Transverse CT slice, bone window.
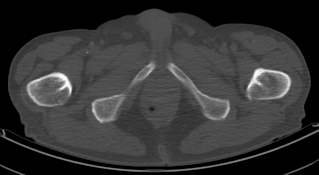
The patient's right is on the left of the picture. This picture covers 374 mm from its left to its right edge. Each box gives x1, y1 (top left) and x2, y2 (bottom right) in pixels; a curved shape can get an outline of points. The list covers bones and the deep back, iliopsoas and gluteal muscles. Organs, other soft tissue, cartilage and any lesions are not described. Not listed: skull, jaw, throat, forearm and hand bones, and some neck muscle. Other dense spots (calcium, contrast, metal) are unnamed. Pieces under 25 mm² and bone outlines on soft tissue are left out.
The slice passes through the pelvis.
The left ischium and pubic bone are at outline 168,61 178,67 203,94 228,100 229,110 226,116 220,120 206,117 198,102 167,68. Right ischium at x1=91 y1=93 x2=124 y2=123. Right pubic bone: outline 151,61 155,64 154,68 144,79 129,87 137,74. The left femur is at x1=247 y1=67 x2=292 y2=100. Right femur at x1=25 y1=72 x2=72 y2=106. Left gluteus maximus at x1=182 y1=107 x2=281 y2=153. Right gluteus maximus at x1=43 y1=112 x2=143 y2=155. Left iliopsoas at x1=238 y1=57 x2=255 y2=72. The right iliopsoas is at x1=61 y1=54 x2=82 y2=75.